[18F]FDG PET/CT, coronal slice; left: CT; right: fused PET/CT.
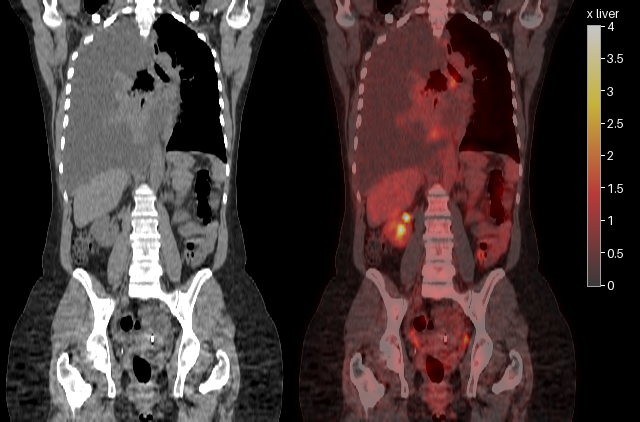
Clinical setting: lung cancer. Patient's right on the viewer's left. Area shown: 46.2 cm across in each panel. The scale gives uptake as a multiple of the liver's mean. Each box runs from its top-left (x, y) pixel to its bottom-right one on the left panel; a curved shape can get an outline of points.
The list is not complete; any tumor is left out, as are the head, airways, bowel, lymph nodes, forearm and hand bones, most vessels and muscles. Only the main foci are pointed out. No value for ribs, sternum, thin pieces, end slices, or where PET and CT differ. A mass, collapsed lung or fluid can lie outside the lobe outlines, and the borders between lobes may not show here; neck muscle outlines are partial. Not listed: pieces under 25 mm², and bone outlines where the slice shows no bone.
The plane lies in the middle of the trunk.
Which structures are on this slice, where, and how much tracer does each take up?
Left adrenal gland at (166, 166) to (171, 187). The right adrenal gland is at (125, 175) to (130, 187). Left kidney: (172, 209) to (190, 221). Right kidney (89, 213) to (117, 246): mean uptake 1.8 times the liver's. The liver is at (73, 169) to (128, 227), mean uptake on this slice 1.1 times the whole liver's mean. The left lower lobe is at (167, 97) to (225, 162), mean uptake 0.3 times the liver's. Left upper lobe, (154, 16) to (218, 105), mean uptake 0.3 times the liver's. The pancreas is at (173, 169) to (193, 190), mean uptake 0.7 times the liver's. Spleen (208, 156) to (223, 180): mean uptake 0.9 times the liver's. Stomach, (168, 150) to (193, 168), mean uptake 0.8 times the liver's. The left atrium is at (157, 94) to (170, 108). Aorta, (150, 141) to (164, 187) and (158, 56) to (170, 65), mean uptake 0.9 times the liver's. Pulmonary artery: (167, 69) to (177, 77). Left gluteus maximus: (227, 331) to (232, 349). The left gluteus medius is at (197, 278) to (229, 349), mean uptake 0.3 times the liver's. Right gluteus medius (54, 278) to (85, 355): mean uptake 0.3 times the liver's. Left gluteus minimus: (199, 334) to (201, 337). Right gluteus minimus: outline (88, 309) (91, 309) (93, 324) (84, 346) (76, 352) (76, 347) (86, 330). The left psoas is at (158, 206) to (180, 280), mean uptake 0.2 times the liver's. Left iliacus at (183, 278) to (192, 290). The right psoas is at (107, 216) to (130, 283), mean uptake 0.3 times the liver's. The right iliacus is at (92, 278) to (105, 296). Left ilium, acetabulum and ischium outline (202, 269) (209, 269) (211, 274) (201, 284) (190, 316) (190, 327) (198, 341) (199, 352) (195, 362) (186, 372) (182, 396) (174, 396) (173, 388) (178, 374) (178, 353) (183, 337) (183, 328) (178, 316) (174, 315) (173, 309) (176, 308) (178, 294) (188, 293) (194, 278) (197, 277) (198, 272) (201, 272): mean uptake 0.5 times the liver's. The right ilium, acetabulum and ischium are at outline (76, 269) (82, 269) (83, 272) (86, 272) (96, 296) (100, 300) (109, 300) (110, 303) (110, 315) (105, 325) (105, 337) (110, 363) (110, 380) (114, 384) (114, 396) (109, 396) (106, 372) (96, 368) (94, 365) (94, 353) (87, 349) (87, 341) (95, 324) (95, 316) (87, 291) (81, 281) (77, 277) (73, 277) (73, 272), mean uptake 0.6 times the liver's. The sacrum is at (128, 284) to (177, 308), mean uptake 0.9 times the liver's. The left clavicle is at (190, 13) to (197, 21). Right clavicle: (93, 16) to (99, 21). Left femur (200, 350) to (229, 393): mean uptake 0.3 times the liver's. The right femur is at (56, 353) to (90, 415) and (86, 350) to (95, 358), mean uptake 0.4 times the liver's. Left humerus (227, 0) to (249, 27): mean uptake 0.2 times the liver's. Right humerus, (43, 0) to (61, 27), mean uptake 0.2 times the liver's. Vertebrae (parts of 9 levels), (128, 0) to (131, 2) and (135, 0) to (154, 5) and (157, 0) to (161, 2) and (136, 6) to (154, 21) and (138, 19) to (151, 33) and (144, 34) to (146, 37) and (136, 184) to (151, 193) and (132, 197) to (157, 215) and (131, 219) to (159, 237) and (132, 241) to (159, 258) and (129, 263) to (161, 280), mean uptake 0.9 times the liver's. Right ribs at (125, 6) to (135, 12) and (104, 16) to (114, 27) and (84, 34) to (91, 43) and (73, 53) to (76, 58) and (68, 69) to (72, 77) and (66, 84) to (69, 93) and (65, 100) to (69, 108) and (64, 116) to (67, 127) and (61, 138) to (64, 149) and (59, 163) to (61, 171) and (64, 191) to (66, 199). The left ribs are at (155, 6) to (160, 12) and (173, 13) to (183, 21) and (198, 34) to (204, 40) and (212, 50) to (215, 55) and (215, 63) to (218, 71) and (218, 81) to (221, 90) and (219, 97) to (223, 108) and (220, 116) to (223, 124) and (224, 134) to (226, 146) and (226, 166) to (229, 174) and (223, 194) to (226, 202).
Increased uptake in or close to the right kidney lies at (103, 225) to (112, 237) and (109, 213) to (117, 221); brightest of these: peak over 4 x liver, where the scale ends.
There is a focus of increased uptake in the chest, left of the midline (peak uptake 1.9 times the liver's mean), at (156, 75) to (163, 87). A focus of increased uptake lies in the chest, near the midline, at (138, 128) to (146, 137); peak uptake 1.8 times the liver's mean.
Further areas of uptake in the abdomen or pelvis: (172, 338) to (174, 340); peak uptake 2.3 times the liver's mean.